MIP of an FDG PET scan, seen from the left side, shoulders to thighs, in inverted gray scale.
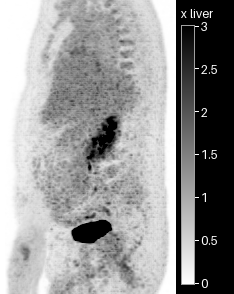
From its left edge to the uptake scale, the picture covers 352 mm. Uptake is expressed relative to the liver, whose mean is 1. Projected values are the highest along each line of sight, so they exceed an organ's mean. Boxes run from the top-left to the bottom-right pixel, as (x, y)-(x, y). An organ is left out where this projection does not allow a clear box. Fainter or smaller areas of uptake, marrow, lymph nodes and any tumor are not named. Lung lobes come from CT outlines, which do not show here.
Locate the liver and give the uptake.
At (36, 52)-(138, 142); projected value about 1.4 x the liver's mean.
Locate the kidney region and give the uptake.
At (79, 106)-(123, 166); peak above 3 times the liver's mean, the top of the scale.
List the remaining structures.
Urinary bladder: (69, 213)-(121, 248); peak above 3 times the liver's mean, the top of the scale